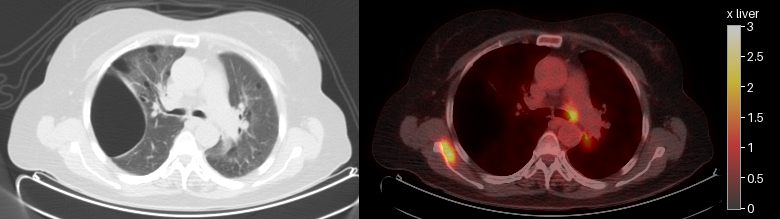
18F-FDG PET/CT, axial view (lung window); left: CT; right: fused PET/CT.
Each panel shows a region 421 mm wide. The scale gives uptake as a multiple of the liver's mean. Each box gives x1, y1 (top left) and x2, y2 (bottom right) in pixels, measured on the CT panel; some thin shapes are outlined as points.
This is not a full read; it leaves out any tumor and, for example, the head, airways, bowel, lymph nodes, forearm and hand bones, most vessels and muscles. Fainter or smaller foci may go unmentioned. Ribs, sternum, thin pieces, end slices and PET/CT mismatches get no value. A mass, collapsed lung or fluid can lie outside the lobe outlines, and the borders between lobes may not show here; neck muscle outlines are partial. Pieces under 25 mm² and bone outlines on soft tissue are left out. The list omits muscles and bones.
The slice passes through the chest.
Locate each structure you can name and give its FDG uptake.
[{"structure": "left lower lobe", "location": "x1=204 y1=148 x2=216 y2=169"}, {"structure": "right lower lobe", "location": "x1=111 y1=118 x2=184 y2=174", "uptake": "mean uptake 0.3 times the liver's"}, {"structure": "left upper lobe", "location": "x1=211 y1=52 x2=278 y2=178", "uptake": "mean uptake 0.3 times the liver's"}, {"structure": "right upper lobe", "location": "x1=101 y1=45 x2=184 y2=131", "uptake": "mean uptake 0.3 times the liver's"}, {"structure": "aorta", "location": "x1=172 y1=57 x2=203 y2=88 and x1=195 y1=121 x2=219 y2=146", "uptake": "mean uptake 0.8 times the liver's"}, {"structure": "pulmonary artery", "location": "x1=204 y1=75 x2=231 y2=128", "uptake": "mean uptake 0.7 times the liver's"}]
Focal uptake in the chest, right of the midline, next to the right scapula and a right rib, at x1=78 y1=140 x2=92 y2=163: peak uptake 2.6 times the liver's mean. A focus of increased uptake lies in the chest, left of the midline, next to the pulmonary artery, at x1=202 y1=105 x2=211 y2=119; peak uptake 2.4 times the liver's mean. Focal uptake in the chest, left of the midline, next to the left upper lobe and the aorta, at x1=221 y1=134 x2=227 y2=144: peak uptake 1.6 times the liver's mean.